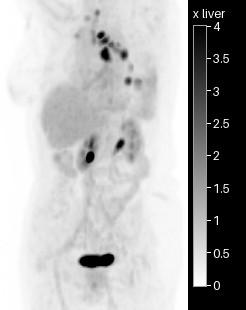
MIP of an FDG PET scan, seen from 45° left of the front (left anterior oblique), shoulders to thighs, in inverted gray scale.
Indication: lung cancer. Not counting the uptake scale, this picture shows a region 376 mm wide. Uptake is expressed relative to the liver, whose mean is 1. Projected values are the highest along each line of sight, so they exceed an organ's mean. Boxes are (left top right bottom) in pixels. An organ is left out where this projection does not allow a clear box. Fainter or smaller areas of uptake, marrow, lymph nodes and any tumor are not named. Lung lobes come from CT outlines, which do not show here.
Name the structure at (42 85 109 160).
Liver, around 1.1 on the scale as projected.
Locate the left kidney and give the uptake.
At (113 119 145 170); peak above the display maximum of 4 x liver.
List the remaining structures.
Right kidney: (71 133 103 180); peak above the display maximum of 4 x liver
Bladder: (76 252 116 270); peak above the display maximum of 4 x liver
A focus of increased uptake lies in the chest, near the midline, at (98 45 112 63); peak above the display maximum of 4 x liver. A focus of increased uptake lies in the chest, left of the midline, at (96 29 106 39); peak above the display maximum of 4 x liver. A focus of increased uptake lies in the chest, left of the midline, at (107 42 129 60); up to 3.7 x liver. There is a focus of increased uptake in the chest, left of the midline (up to 3.7 x liver), at (99 37 110 45). Focal uptake in the left lung field, in or next to the upper lobe of the left lung, at (123 77 133 85): up to 3.4 x liver. There is a focus of increased uptake in the lower neck or upper chest, right of the midline (up to 2.2 x liver), at (93 9 101 18).